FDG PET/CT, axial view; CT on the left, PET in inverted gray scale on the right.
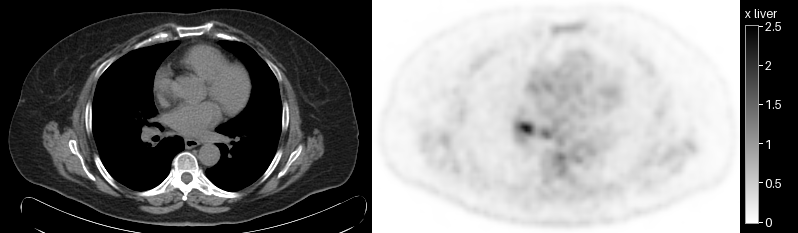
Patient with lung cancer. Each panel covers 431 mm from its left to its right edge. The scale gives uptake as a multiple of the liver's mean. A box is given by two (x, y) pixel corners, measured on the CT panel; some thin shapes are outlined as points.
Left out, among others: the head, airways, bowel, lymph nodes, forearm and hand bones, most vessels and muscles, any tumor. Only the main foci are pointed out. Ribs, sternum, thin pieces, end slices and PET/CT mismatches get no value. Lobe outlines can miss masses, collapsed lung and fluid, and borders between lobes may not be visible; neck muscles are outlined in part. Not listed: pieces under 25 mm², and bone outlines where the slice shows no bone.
Thoracic level.
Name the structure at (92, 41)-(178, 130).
Middle lobe of the right lung, about 0.2 x liver.
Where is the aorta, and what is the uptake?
At (171, 76)-(200, 99) and (198, 142)-(220, 166); about 0.8 x liver.
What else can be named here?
Left ribs: (268, 63)-(281, 81) and (282, 106)-(288, 130) and (261, 152)-(280, 181) and outline (201, 171) (216, 188) (235, 195) (220, 196) (212, 193) (200, 179)
Vertebrae (parts of two levels): outline (182, 153) (194, 157) (198, 167) (196, 177) (209, 194) (193, 186) (179, 185) (173, 185) (165, 191) (176, 175) (174, 160) and (174, 186)-(193, 194)
Sternum: (176, 26)-(205, 37)
Right scapula: (69, 140)-(94, 179)
Right ribs: (95, 60)-(110, 76) and (86, 105)-(91, 133) and (95, 158)-(116, 188) and (143, 170)-(173, 194)
Upper lobe of the left lung: (220, 41)-(281, 126); about 0.2 x liver
Left atrium: (168, 103)-(216, 134); about 0.7 x liver
Left ventricle: (228, 83)-(236, 95)
Right ventricle: (181, 47)-(228, 82); about 0.5 x liver
Heart muscle: (207, 67)-(250, 112)
Right paraspinal muscles: (153, 190)-(180, 203); about 0.5 x liver
Right atrium: (152, 66)-(171, 102); about 0.7 x liver
Left scapula: (278, 147)-(301, 176)
Left paraspinal muscles: (189, 191)-(218, 205); about 0.5 x liver
Lower lobe of the right lung: (92, 121)-(183, 190); about 0.3 x liver
Lower lobe of the left lung: (206, 113)-(281, 190); about 0.3 x liver
A focus of increased uptake lies in the chest, right of the midline, at (146, 123)-(160, 133); up to 2.3 x liver.